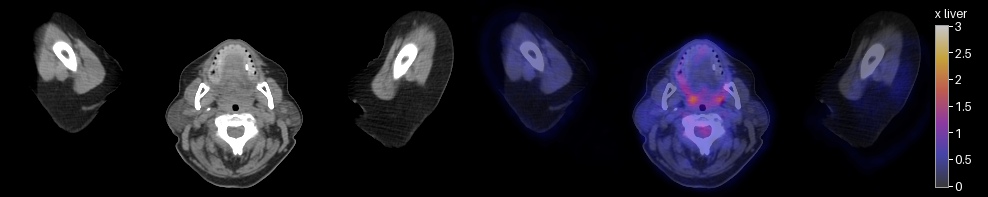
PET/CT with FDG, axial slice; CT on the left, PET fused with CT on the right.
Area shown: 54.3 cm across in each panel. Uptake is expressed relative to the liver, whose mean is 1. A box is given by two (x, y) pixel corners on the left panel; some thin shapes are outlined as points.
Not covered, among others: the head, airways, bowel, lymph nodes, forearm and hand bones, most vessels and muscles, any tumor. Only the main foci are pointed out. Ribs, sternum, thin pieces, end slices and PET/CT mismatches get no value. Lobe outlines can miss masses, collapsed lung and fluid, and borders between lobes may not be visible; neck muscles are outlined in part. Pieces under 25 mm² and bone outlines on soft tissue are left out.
Level of the upper cervical spine.
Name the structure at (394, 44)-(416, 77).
Left humerus, about 0.2 x liver.
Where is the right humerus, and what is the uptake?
At (53, 41)-(76, 70); about 0.3 x liver.
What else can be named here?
Cervical vertebra: (215, 114)-(256, 154)
Focal uptake at the level of the upper neck, right of the midline, in front of the spine, at (221, 95)-(230, 103): up to 1.9 x liver. Focal uptake at the level of the upper neck, left of the midline, in front of the spine, at (248, 96)-(255, 101): up to 1.7 x liver.